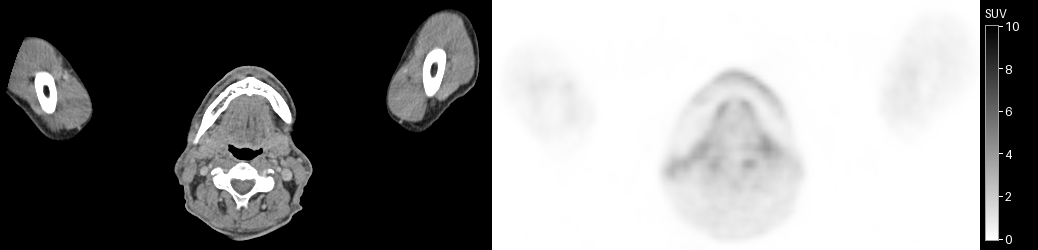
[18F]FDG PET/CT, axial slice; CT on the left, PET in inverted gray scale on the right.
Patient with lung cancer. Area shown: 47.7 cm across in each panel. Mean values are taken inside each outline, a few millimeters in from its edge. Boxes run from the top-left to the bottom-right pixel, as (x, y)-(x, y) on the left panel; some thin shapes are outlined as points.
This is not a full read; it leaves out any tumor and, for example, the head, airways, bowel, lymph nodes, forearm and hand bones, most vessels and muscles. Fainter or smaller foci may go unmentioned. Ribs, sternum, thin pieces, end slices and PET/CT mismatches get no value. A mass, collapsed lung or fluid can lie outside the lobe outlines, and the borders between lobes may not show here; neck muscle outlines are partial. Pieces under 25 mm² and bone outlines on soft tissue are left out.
Level of the middle cervical spine.
| Structure | Location | Uptake |
|---|---|---|
| left humerus | (423, 47)-(445, 94) | SUVmean 0.5 |
| right humerus | (35, 71)-(56, 112) | SUVmean 0.8 |
| cervical vertebra | (212, 164)-(273, 207) | SUVmean 1.6 |
Focal uptake at the level of the middle of the neck, left of the midline, in front of the spine, at (266, 136)-(282, 156): peak SUV 4.0 in this picture. A focus of increased uptake lies at the level of the middle of the neck, left of the midline, next to the spine, at (253, 161)-(260, 166); peak SUV 3.5 in this picture. There is a focus of increased uptake at the level of the middle of the neck, over 4 cm in front of the spine (peak SUV 3.3 in this picture), at (227, 106)-(232, 113). A focus of increased uptake lies at the level of the middle of the neck, right of the midline, in front of the spine, at (206, 143)-(216, 155); peak SUV 3.3 in this picture.